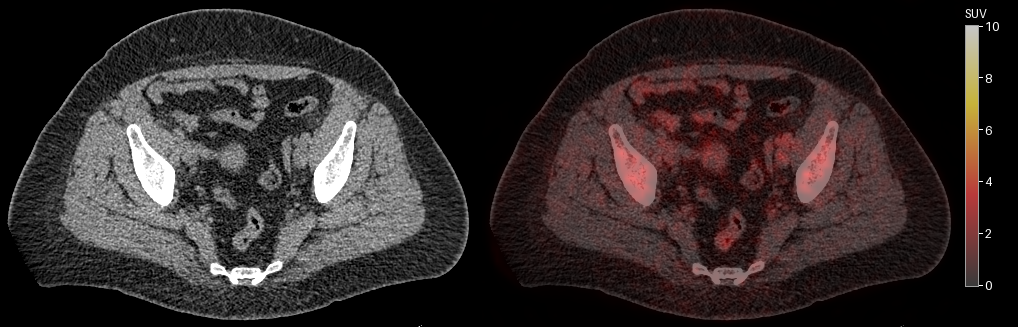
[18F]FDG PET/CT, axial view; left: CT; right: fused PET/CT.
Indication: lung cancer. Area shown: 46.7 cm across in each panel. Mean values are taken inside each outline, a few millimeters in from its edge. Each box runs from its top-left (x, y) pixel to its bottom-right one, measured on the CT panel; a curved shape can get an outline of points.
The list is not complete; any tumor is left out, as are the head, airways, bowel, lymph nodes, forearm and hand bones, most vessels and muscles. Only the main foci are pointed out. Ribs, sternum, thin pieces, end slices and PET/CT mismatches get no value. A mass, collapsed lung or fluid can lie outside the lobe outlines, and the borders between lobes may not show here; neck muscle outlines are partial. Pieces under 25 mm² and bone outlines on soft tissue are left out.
Pelvis.
The left external iliac artery is at (301, 133) to (306, 141). Right external iliac artery at (175, 128) to (184, 141). Left external iliac vein (293, 142) to (306, 167): SUVmean about 2.0. Right external iliac vein, (182, 141) to (195, 165), SUVmean about 1.5. Left gluteus maximus, outline (417, 197) (419, 226) (408, 235) (376, 249) (338, 259) (306, 278) (289, 275) (293, 263) (318, 237) (330, 231) (359, 227), SUVmean about 0.5. Right gluteus maximus, outline (73, 185) (90, 203) (106, 213) (185, 242) (205, 268) (206, 279) (189, 281) (151, 259) (101, 246) (76, 235) (66, 218) (67, 197), SUVmean about 0.6. The left gluteus medius is at (333, 117) to (416, 222), SUVmean about 0.7. Right gluteus medius (73, 130) to (123, 210): SUVmean about 0.8. Left gluteus minimus, (346, 122) to (372, 195), SUVmean about 0.8. Right gluteus minimus outline (110, 126) (117, 126) (122, 131) (129, 169) (145, 191) (148, 202) (130, 196) (116, 178) (107, 135): SUVmean about 0.8. The left iliopsoas is at (303, 99) to (356, 162), SUVmean about 0.9. Right iliopsoas, (124, 107) to (180, 162), SUVmean about 0.9. The left ilium is at (313, 120) to (356, 202), SUVmean about 2.0. The right ilium is at (127, 125) to (174, 205), SUVmean about 2.2. Sacrum (210, 260) to (282, 285): SUVmean about 0.8.